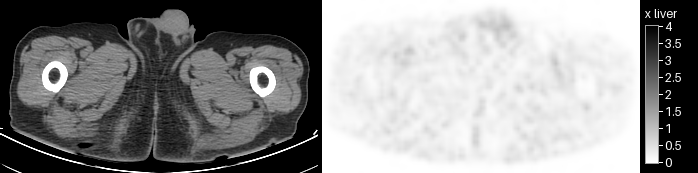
FDG PET/CT, transverse slice; left: CT; right: PET, darker meaning more uptake.
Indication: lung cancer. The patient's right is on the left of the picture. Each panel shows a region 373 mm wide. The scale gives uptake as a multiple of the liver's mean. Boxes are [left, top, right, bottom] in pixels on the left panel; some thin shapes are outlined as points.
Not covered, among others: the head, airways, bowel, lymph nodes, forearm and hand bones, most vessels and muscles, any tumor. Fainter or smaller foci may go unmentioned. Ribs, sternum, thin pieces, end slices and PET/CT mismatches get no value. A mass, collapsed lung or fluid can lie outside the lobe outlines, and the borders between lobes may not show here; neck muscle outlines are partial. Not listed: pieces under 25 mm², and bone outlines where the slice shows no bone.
Upper thighs.
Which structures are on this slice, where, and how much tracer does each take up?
On this slice:
Left gluteus maximus: [205, 111, 264, 146]; mean uptake 0.3 times the liver's
Right gluteus maximus: [46, 108, 95, 136]; mean uptake 0.3 times the liver's
Left femur: [250, 66, 275, 97]; mean uptake 0.1 times the liver's
Right femur: [42, 61, 67, 92]; mean uptake 0.2 times the liver's